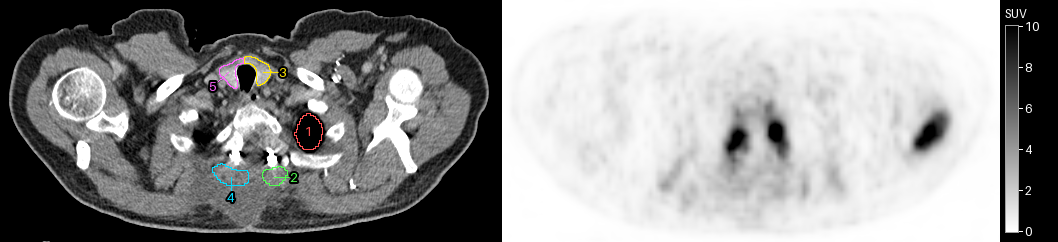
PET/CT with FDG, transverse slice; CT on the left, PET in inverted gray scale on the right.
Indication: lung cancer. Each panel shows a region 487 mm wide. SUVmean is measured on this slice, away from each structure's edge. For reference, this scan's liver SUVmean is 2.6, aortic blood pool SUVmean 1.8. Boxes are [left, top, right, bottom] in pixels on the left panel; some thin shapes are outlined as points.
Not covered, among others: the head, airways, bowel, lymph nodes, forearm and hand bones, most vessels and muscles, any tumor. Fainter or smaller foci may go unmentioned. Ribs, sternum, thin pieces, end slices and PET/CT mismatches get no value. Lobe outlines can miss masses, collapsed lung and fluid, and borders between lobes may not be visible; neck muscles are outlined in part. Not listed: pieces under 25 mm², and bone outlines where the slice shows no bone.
Lower neck and top of the chest.
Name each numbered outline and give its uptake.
1: upper lobe of the left lung
2: left paraspinal muscles, mean SUV 2.6
3: left lobe of the thyroid, mean SUV 1.6, below the liver
4: right paraspinal muscles
5: right lobe of the thyroid, mean SUV 1.2, below the liver
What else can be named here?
Upper lobe of the right lung: [196, 133, 201, 138]
Left clavicle: [296, 68, 324, 90]; mean SUV 1.4
Right clavicle: [155, 74, 183, 102]; mean SUV 0.7
Left humerus: [386, 68, 422, 104]; mean SUV 0.8
Right humerus: [52, 68, 105, 121]; mean SUV 0.5
Left scapula: [370, 99, 417, 172]; mean SUV 1.4
Right scapula: [85, 110, 127, 136] and [76, 141, 90, 168]; mean SUV 0.9
Vertebrae (parts of two levels): [217, 102, 286, 148] and [276, 148, 287, 165]; overlapped by the focus
Right ribs: [180, 110, 198, 122] and [217, 127, 229, 140] and [171, 136, 193, 151]
Left ribs: [308, 101, 327, 112] and [326, 124, 342, 140] and [291, 152, 339, 166]
An area of increased uptake lies at the edge of the spine, covering [261, 100, 287, 163]; peak above the display maximum of SUV 10. A focus of increased uptake lies at the level of the chest, 17 cm left of the midline, next to the left scapula, at [410, 109, 447, 153]; peak above the display maximum of SUV 10. An area of increased uptake lies at the edge of the spine, covering [221, 108, 248, 175]; peak above the display maximum of SUV 10.